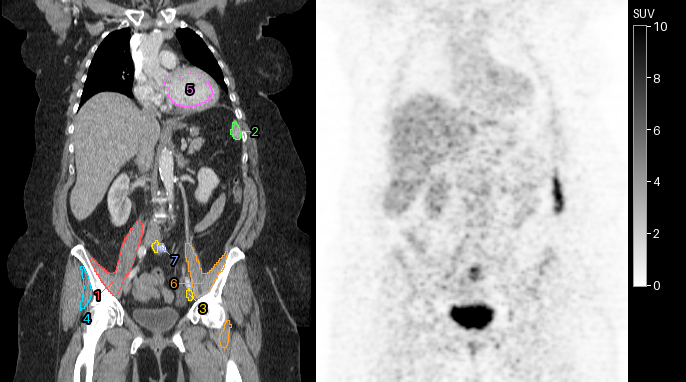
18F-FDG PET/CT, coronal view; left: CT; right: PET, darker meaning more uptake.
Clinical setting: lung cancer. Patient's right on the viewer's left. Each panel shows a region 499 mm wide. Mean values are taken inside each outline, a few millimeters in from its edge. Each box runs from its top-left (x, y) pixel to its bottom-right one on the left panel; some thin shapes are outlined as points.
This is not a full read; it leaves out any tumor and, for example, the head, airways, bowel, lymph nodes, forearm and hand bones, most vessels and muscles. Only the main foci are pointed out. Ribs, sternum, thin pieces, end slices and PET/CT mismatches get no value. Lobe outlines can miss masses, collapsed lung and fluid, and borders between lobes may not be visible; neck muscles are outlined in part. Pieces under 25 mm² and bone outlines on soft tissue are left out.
The plane lies in the middle of the trunk.
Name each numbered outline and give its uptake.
1: right iliopsoas, SUVmean 1.5
2: spleen
3: left iliac or femoral vein
4: right gluteus minimus, SUVmean 1.1
5: left ventricle, SUVmean 2.2
6: left iliopsoas, SUVmean 1.5
7: left iliac or femoral artery
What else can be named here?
Left adrenal gland: (176, 154) to (187, 168)
Right adrenal gland: (134, 159) to (137, 164)
Urinary bladder: (133, 307) to (177, 329); peak above SUV 10, the top of the scale
Left kidney: (195, 169) to (218, 201)
Right kidney: (107, 172) to (130, 226); SUVmean 3.1
Liver: (69, 92) to (159, 220); SUVmean 3.2
Right lower lobe: outline (101, 86) (130, 88) (131, 96) (117, 91) (98, 91) (89, 96) (80, 106) (83, 88) (100, 88)
Right middle lobe: (84, 66) to (132, 87); SUVmean 0.6
Left upper lobe: outline (179, 28) (191, 30) (203, 41) (220, 69) (226, 91) (208, 72) (199, 66) (193, 65) (185, 57) (181, 43) (176, 36); SUVmean 0.6
Right upper lobe: (90, 28) to (131, 66); SUVmean 0.7
Pancreas: (188, 139) to (203, 154); SUVmean 2.4
Stomach: (169, 122) to (184, 128) and (190, 127) to (198, 136)
Myocardium: outline (186, 66) (203, 69) (217, 84) (217, 100) (209, 108) (200, 109) (199, 111) (178, 111) (169, 106) (167, 97) (172, 103) (180, 107) (195, 107) (208, 101) (213, 94) (209, 82) (198, 72) (190, 70) (189, 72) (183, 72) (179, 76) (169, 74) (175, 67); SUVmean 2.0
Left atrium: (164, 88) to (168, 94)
Right atrium: (134, 75) to (160, 106); SUVmean 1.8
Aorta: (140, 32) to (167, 81) and (158, 150) to (173, 209); SUVmean 1.9
Right iliac artery: (138, 245) to (145, 257) and (129, 268) to (135, 278)
Right common iliac vein: (144, 236) to (154, 244)
Right iliac vein: (122, 281) to (129, 293)
Inferior vena cava: (136, 139) to (153, 171) and (143, 105) to (159, 123) and (146, 221) to (158, 233); SUVmean 2.4
Portal and splenic vein: (180, 144) to (185, 151)
Pulmonary artery: (159, 51) to (175, 66); SUVmean 2.0
Left gluteus medius: (235, 262) to (250, 306); SUVmean 1.1
Right gluteus medius: (61, 262) to (81, 317); SUVmean 1.1
Left gluteus minimus: (223, 268) to (237, 312); SUVmean 1.2
Left ilium and acetabulum: outline (232, 247) (237, 247) (243, 253) (243, 257) (229, 266) (221, 286) (220, 300) (204, 304) (199, 311) (196, 323) (193, 323) (186, 317) (188, 311) (195, 301) (211, 291) (219, 273) (225, 267); SUVmean 2.3
Left inferior pubic (ischiopubic) ramus: (171, 331) to (184, 351); SUVmean 2.6
Right ilium and acetabulum: outline (77, 243) (81, 243) (98, 280) (121, 305) (123, 319) (120, 325) (117, 323) (117, 316) (115, 317) (116, 315) (112, 314) (109, 308) (104, 306) (97, 306) (96, 308) (92, 304) (94, 290) (89, 275) (79, 258) (71, 254) (71, 249); SUVmean 2.0
Right inferior pubic (ischiopubic) ramus: (130, 335) to (142, 353)
Left clavicle: (161, 7) to (174, 23); SUVmean 2.2
Right clavicle: (126, 9) to (142, 25); SUVmean 1.8
Left femur: (201, 303) to (224, 329) and (225, 360) to (240, 381); SUVmean 1.2
Right femur: (74, 305) to (115, 381); SUVmean 1.5
Sternum: (158, 22) to (160, 25)
Vertebra: (158, 198) to (163, 201) and (155, 212) to (164, 216)
Right ribs: (119, 21) to (128, 27) and (102, 32) to (107, 36) and (92, 45) to (96, 51) and (85, 60) to (90, 66) and (82, 75) to (85, 81) and (77, 90) to (81, 96) and (73, 105) to (78, 113) and (68, 125) to (72, 132) and (69, 144) to (72, 153) and (69, 165) to (73, 171)
Left ribs: (181, 22) to (185, 27) and (196, 32) to (201, 36) and (208, 45) to (213, 51) and (218, 62) to (222, 68) and (224, 79) to (228, 85) and (230, 94) to (234, 100) and (235, 109) to (240, 119) and (242, 131) to (246, 141) and (243, 154) to (246, 162)
On PET there is increased uptake at (119, 206) to (123, 211), in or next to the right kidney (peak SUV 5.7 in this picture).
Further areas of uptake in the abdomen or pelvis: (236, 176) to (247, 212) and (153, 268) to (163, 280); brightest of these: peak above SUV 10, the top of the scale.